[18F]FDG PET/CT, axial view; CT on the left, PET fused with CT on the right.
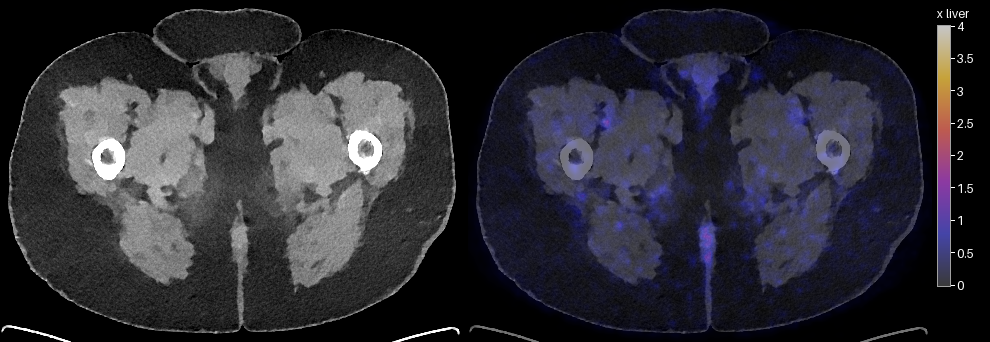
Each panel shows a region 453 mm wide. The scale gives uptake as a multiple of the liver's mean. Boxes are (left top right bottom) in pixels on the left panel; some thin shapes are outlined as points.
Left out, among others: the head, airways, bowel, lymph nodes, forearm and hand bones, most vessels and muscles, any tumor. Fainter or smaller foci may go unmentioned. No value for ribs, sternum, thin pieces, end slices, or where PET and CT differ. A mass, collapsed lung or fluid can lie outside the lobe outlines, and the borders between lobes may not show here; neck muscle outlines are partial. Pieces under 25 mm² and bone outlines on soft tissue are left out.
Upper thighs.
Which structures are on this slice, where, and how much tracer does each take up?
[{"structure": "left gluteus maximus", "location": "(293 185 364 278)", "uptake": "about 0.2 x liver"}, {"structure": "right gluteus maximus", "location": "(117 199 187 275)", "uptake": "about 0.2 x liver"}, {"structure": "left femur", "location": "(347 129 382 171)", "uptake": "about 0.2 x liver"}, {"structure": "right femur", "location": "(91 137 124 179)", "uptake": "about 0.2 x liver"}]